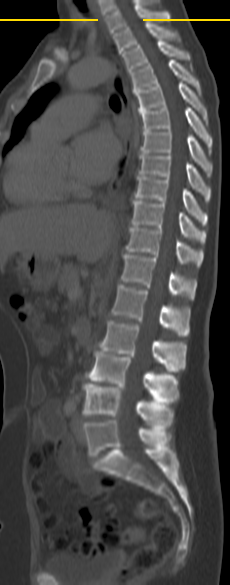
Sagittal CT along the spine; the yellow line, broken over the vertebra, marks the level of the next picture.
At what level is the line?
The line crosses the T1 vertebral body.
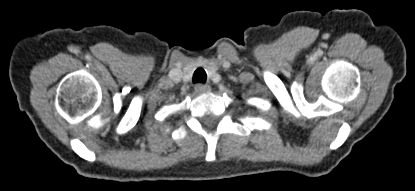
Axial CT, soft-tissue window.
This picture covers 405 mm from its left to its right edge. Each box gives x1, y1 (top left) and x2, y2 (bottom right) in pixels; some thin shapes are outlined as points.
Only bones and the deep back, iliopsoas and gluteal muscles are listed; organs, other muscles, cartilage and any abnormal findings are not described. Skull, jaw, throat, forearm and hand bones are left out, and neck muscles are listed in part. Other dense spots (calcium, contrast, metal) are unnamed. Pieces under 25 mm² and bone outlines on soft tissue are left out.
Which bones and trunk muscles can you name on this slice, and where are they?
| Structure | Location |
|---|---|
| T1 vertebra | x1=191 y1=93 x2=224 y2=115 and outline 189,119 193,119 206,133 212,135 217,132 219,126 225,126 225,131 220,132 216,139 214,158 211,160 206,158 208,143 205,136 186,123 |
| part of T2 | x1=219 y1=118 x2=250 y2=135 and x1=172 y1=127 x2=185 y2=138 |
| left 1st rib | x1=247 y1=98 x2=268 y2=109 |
| left 2nd rib | x1=242 y1=118 x2=268 y2=129 |
| right 1st rib | x1=155 y1=98 x2=189 y2=120 |
| left clavicle | outline 266,72 281,82 301,118 287,112 266,82 |
| right clavicle | x1=114 y1=98 x2=140 y2=134 |
| left humerus | x1=321 y1=60 x2=360 y2=105 |
| right humerus | x1=55 y1=70 x2=100 y2=123 |
| left scapula | x1=292 y1=84 x2=342 y2=118 and x1=331 y1=123 x2=350 y2=147 |
| right scapula | x1=70 y1=139 x2=94 y2=160 and x1=87 y1=114 x2=104 y2=127 and x1=114 y1=99 x2=120 y2=111 |
| left deep back muscles | x1=219 y1=135 x2=245 y2=157 |
| right deep back muscles | x1=179 y1=133 x2=204 y2=155 |